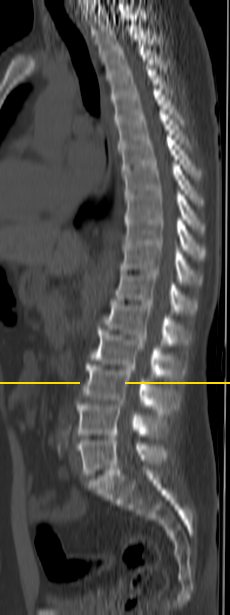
Sagittal CT along the spine; the yellow line, broken over the vertebra, marks the level of the next picture.
The line runs through the body of L3.
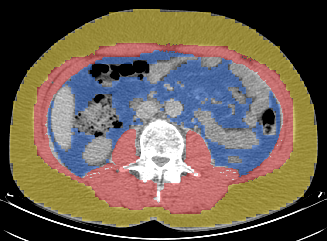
Transverse CT slice, soft-tissue window, with three tissues tinted.
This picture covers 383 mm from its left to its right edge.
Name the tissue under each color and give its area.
Blue: visceral fat, 138 cm²
Yellow: subcutaneous fat, 272 cm²
Red: skeletal muscle, 164 cm²